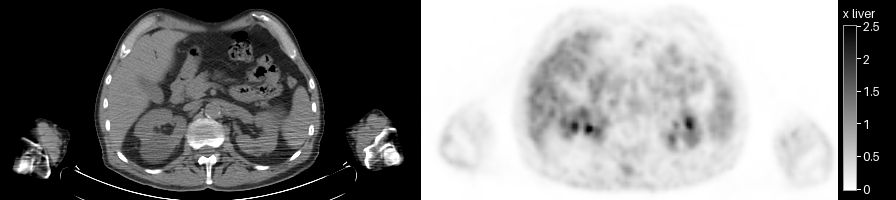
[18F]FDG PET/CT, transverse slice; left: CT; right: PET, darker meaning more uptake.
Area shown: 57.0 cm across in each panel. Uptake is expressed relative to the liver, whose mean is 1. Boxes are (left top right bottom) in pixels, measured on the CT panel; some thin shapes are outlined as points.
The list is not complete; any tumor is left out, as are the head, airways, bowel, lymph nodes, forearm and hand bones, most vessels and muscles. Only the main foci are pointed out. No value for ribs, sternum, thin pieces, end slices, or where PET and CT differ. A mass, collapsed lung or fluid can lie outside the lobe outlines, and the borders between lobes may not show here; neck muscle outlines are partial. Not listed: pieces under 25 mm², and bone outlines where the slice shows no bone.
Abdominal level.
| Structure | Location | Uptake |
|---|---|---|
| gallbladder | (138 76 162 100) | mean uptake 0.4 times the liver's |
| left kidney | (236 112 277 154) | mean uptake 1.1 times the liver's |
| right kidney | (135 109 185 152) | mean uptake 0.9 times the liver's |
| liver | (108 30 186 146) | here 1.0 times the whole liver's mean |
| pancreas | (185 72 208 98) | mean uptake 0.7 times the liver's |
| spleen | (282 86 309 148) | mean uptake 0.8 times the liver's |
| stomach | (180 45 201 80) | mean uptake 0.6 times the liver's |
| aorta | (205 101 220 117) | mean uptake 0.7 times the liver's |
| inferior vena cava | (183 101 197 110) | - |
| left deep back muscles | (214 161 261 185) | mean uptake 0.3 times the liver's |
| right deep back muscles | (163 166 204 184) | mean uptake 0.3 times the liver's |
| left psoas | (225 139 230 149) | - |
| right psoas | (184 144 189 154) | - |
| left humerus | (364 129 390 165) | mean uptake 0.3 times the liver's |
| right humerus | (39 155 47 165) | - |
| vertebra | (190 138 222 148) and (199 156 215 183) | - |
| right ribs | (121 46 128 56) and (106 75 110 84) and (104 99 106 107) and (106 120 109 130) and (117 152 126 161) and (145 169 160 173) | - |
| left ribs | (310 79 313 88) and (312 103 315 111) and (309 125 313 134) and (290 151 300 160) and (256 166 268 169) | - |
On PET there is increased uptake at (266 120 270 128), in or next to the left kidney (peak uptake 2.4 times the liver's mean). On PET there is increased uptake at (152 124 155 128) and (165 125 171 131), in or next to the right kidney (highest among them: peak above 2.5 times the liver's mean, the top of the scale).